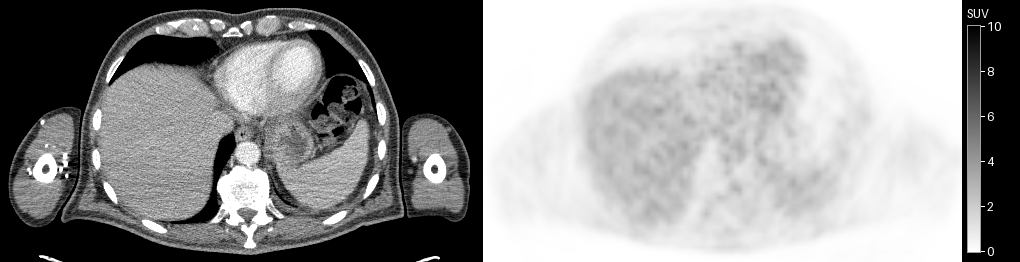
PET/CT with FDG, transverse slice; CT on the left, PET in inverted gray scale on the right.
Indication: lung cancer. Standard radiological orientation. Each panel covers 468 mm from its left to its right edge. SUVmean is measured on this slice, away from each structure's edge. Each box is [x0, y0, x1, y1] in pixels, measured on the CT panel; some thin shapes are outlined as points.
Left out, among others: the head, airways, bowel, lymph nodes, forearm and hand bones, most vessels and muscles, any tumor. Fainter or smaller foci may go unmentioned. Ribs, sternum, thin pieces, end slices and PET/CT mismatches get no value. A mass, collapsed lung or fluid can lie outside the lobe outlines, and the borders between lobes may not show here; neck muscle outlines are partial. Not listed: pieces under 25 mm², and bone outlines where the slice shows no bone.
Lower chest and upper abdomen.
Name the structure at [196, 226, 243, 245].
Right deep back muscles, SUVmean 1.0.
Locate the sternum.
At [225, 28, 241, 35].
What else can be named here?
Inferior vena cava: [210, 111, 232, 139]; SUVmean 2.2
Stomach: [268, 115, 312, 165]; SUVmean 1.7
Myocardium: [259, 40, 323, 116]; SUVmean 2.7
Left humerus: [424, 154, 445, 183]; SUVmean 0.8
Liver: [101, 66, 217, 217]; SUVmean 2.5
Right lower lobe: outline 228,135 234,138 234,146 215,181 217,210 206,220 181,222 200,214 212,197 216,157 221,141
Vertebrae (parts of two levels): [218, 166, 271, 222] and [258, 220, 271, 223] and [241, 224, 255, 247]
Left ventricle: [279, 46, 314, 88]; SUVmean 2.6
Left deep back muscles: [256, 220, 311, 243]; SUVmean 0.9
Right ventricle: [216, 40, 287, 111]; SUVmean 2.1
Right middle lobe: [113, 35, 215, 79]; SUVmean 0.4
Left lower lobe: [327, 69, 341, 77]
Right atrium: [224, 95, 234, 106]
Left upper lobe: [310, 31, 364, 79]; SUVmean 0.3
Right humerus: [32, 152, 56, 182]; SUVmean 0.7
Left ribs: [359, 60, 374, 85] and [376, 103, 384, 123] and [379, 141, 384, 157] and [364, 175, 377, 197] and [268, 203, 283, 217] and [324, 212, 344, 223]
Right ribs: [107, 57, 123, 82] and [93, 111, 100, 130] and [93, 151, 98, 168] and [104, 183, 117, 202] and [211, 206, 226, 222] and [142, 220, 166, 233]
Spleen: [278, 121, 368, 207]; SUVmean 1.9
Aorta: [235, 141, 260, 165]; SUVmean 2.4